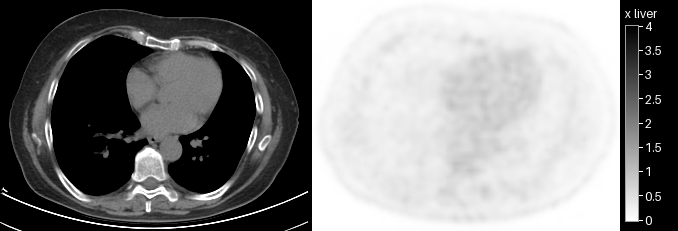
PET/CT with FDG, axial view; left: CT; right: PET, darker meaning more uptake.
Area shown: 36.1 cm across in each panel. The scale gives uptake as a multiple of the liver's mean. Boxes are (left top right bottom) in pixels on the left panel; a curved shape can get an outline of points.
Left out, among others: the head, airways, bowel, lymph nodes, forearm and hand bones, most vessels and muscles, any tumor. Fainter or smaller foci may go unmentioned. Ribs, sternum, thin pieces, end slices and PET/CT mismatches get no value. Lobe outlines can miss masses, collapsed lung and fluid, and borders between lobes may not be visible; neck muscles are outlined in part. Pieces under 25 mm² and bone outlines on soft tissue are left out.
Chest.
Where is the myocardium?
Outline 199,59 208,59 217,65 222,76 222,89 211,113 201,123 196,124 195,120 214,95 216,78 213,71 202,65 195,70 185,86 170,86.
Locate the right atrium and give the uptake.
At (124 69 155 109); mean uptake 0.7 times the liver's.
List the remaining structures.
Right ribs: (67 40 87 56) and (48 81 56 102) and (45 123 52 148) and outline 58,172 89,200 81,200 76,197 61,181 and (127 181 133 189)
Sternum: (145 36 173 49)
Left scapula: (259 136 269 149)
Right lower lobe: (52 96 147 195); mean uptake 0.3 times the liver's
Aorta: (159 137 181 162); mean uptake 0.7 times the liver's
Vertebrae (parts of two levels): (135 149 164 181) and (127 187 177 201) and (146 201 150 210); mean uptake 0.7 times the liver's
Left atrium: (140 104 194 135); mean uptake 0.7 times the liver's
Left lower lobe: (168 109 254 192); mean uptake 0.3 times the liver's
Left ribs: (213 45 221 50) and (243 65 255 80) and (255 95 262 113) and (247 129 256 151) and (192 183 229 199)
Left upper lobe: (208 51 254 121); mean uptake 0.3 times the liver's
Right middle lobe: (56 36 151 110); mean uptake 0.3 times the liver's
Right ventricle: (147 52 198 88); mean uptake 0.7 times the liver's
Right deep back muscles: (111 196 144 212); mean uptake 0.4 times the liver's
Left ventricle: (167 66 215 119); mean uptake 0.7 times the liver's
Left deep back muscles: (153 197 189 210); mean uptake 0.3 times the liver's